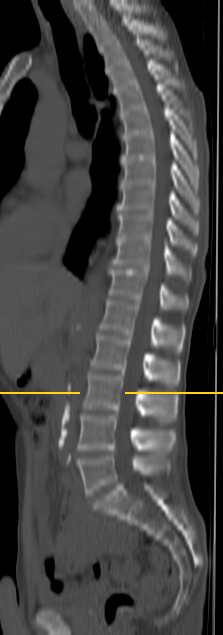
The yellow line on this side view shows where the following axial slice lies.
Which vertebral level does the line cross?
Level: L3.
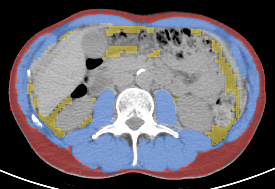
CT, axial slice, soft-tissue window, with three tissues tinted.
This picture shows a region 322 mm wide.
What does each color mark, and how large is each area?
Blue: skeletal muscle, 138 cm²
Yellow: visceral fat, 31 cm²
Red: subcutaneous fat, 78 cm²